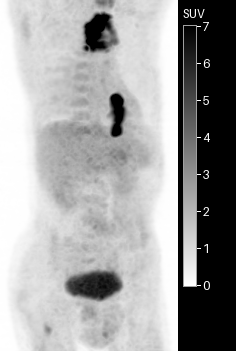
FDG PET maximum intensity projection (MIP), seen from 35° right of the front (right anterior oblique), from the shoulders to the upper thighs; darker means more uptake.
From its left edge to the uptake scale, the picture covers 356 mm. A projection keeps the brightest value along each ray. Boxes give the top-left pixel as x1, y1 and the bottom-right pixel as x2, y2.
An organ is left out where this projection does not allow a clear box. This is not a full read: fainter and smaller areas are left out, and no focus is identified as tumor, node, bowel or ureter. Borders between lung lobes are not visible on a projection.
| Structure | Location | Uptake |
|---|---|---|
| liver | x1=38 y1=119 x2=149 y2=195 | around SUV 2.4 as projected |
| right kidney | x1=47 y1=169 x2=85 y2=210 | SUV up to 2.8 here |
| bladder | x1=63 y1=269 x2=124 y2=303 | SUV up to 6.8 here |
An area of increased uptake lies in the chest, near the midline, covering x1=107 y1=91 x2=129 y2=138; peak above the display maximum of SUV 7. Increased uptake in the chest, left of the midline covers x1=81 y1=10 x2=118 y2=53 (peak above the display maximum of SUV 7). A focus of increased uptake lies in the lower neck, near the midline, at x1=94 y1=0 x2=114 y2=8; SUV up to 4.2 here.